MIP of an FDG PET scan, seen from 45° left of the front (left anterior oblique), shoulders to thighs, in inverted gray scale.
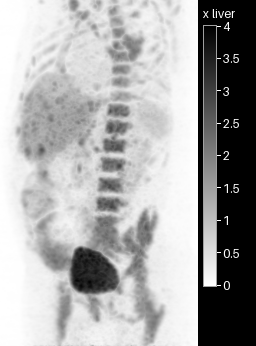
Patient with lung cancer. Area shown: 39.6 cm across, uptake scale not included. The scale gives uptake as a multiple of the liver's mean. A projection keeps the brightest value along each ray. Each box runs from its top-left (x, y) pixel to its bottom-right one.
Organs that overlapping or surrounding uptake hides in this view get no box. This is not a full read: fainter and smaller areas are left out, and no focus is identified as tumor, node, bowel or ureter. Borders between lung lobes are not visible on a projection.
Spleen (122, 96) to (168, 147): projected value about 0.7 x the liver's mean. Left kidney, (111, 136) to (155, 204), peak uptake 1.4 times the liver's mean.
There is a focus of increased uptake over the liver (peak uptake 2.7 times the liver's mean), at (39, 145) to (44, 154). A focus of increased uptake lies in the chest, left of the midline, at (120, 34) to (143, 55); peak uptake 2.2 times the liver's mean. A focus of increased uptake lies in the chest, right of the midline, at (68, 0) to (79, 11); peak uptake 2.1 times the liver's mean. There is a focus of increased uptake in the chest, near the midline (peak uptake 1.9 times the liver's mean), at (106, 47) to (117, 59). Focal uptake in the chest, near the midline, at (80, 12) to (88, 20): peak uptake 1.8 times the liver's mean. A focus of increased uptake lies in the chest, right of the midline, at (91, 24) to (97, 30); peak uptake 1.7 times the liver's mean.
Further areas of uptake project over the abdomen or pelvis at (69, 246) to (119, 294) and (150, 315) to (158, 329); highest among them: peak uptake 3.9 times the liver's mean.